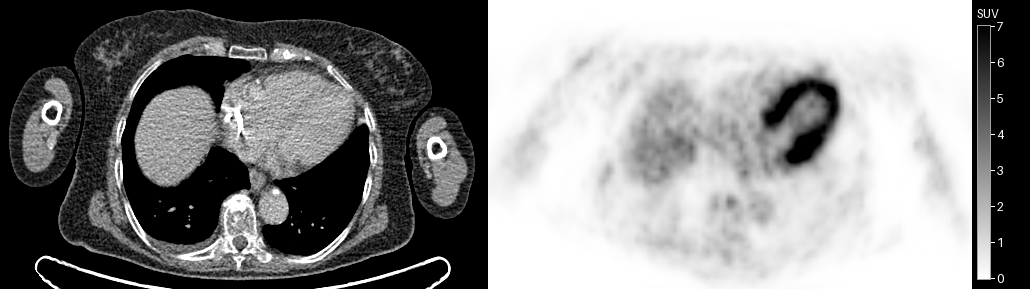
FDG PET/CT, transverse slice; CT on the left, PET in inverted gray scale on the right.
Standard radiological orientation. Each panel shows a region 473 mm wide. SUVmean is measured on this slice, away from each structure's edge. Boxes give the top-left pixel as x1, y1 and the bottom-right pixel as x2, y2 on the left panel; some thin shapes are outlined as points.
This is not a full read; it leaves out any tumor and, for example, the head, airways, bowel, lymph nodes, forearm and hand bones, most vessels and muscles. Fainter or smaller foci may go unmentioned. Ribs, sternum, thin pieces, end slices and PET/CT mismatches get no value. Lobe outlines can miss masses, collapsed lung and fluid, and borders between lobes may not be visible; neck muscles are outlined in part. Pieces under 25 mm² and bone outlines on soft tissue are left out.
Lower chest and upper abdomen.
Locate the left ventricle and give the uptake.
At x1=278 y1=94 x2=345 y2=159; SUVmean 4.5, above the liver.
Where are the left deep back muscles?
At x1=244 y1=257 x2=280 y2=272.
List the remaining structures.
Right lower lobe: x1=123 y1=100 x2=249 y2=248; SUVmean 0.8, well below the liver
Right deep back muscles: x1=200 y1=257 x2=232 y2=270
Inferior vena cava: x1=227 y1=137 x2=257 y2=161
Sternum: x1=229 y1=46 x2=266 y2=58
Vertebrae (parts of two levels): x1=215 y1=196 x2=268 y2=261 and x1=233 y1=256 x2=243 y2=265; SUVmean 1.6
Right humerus: x1=42 y1=101 x2=61 y2=124; SUVmean 0.8
Aorta: x1=260 y1=191 x2=288 y2=225; SUVmean 2.0, below the liver
Left humerus: x1=427 y1=137 x2=446 y2=159; SUVmean 1.3
Myocardium: outline 327,85 342,89 353,100 351,127 342,144 323,161 309,167 289,167 287,160 312,154 334,136 346,115 346,102 336,93 320,96 277,142 272,138 272,125 301,97; SUVmean 6.2, well above the liver
Left upper lobe: x1=352 y1=126 x2=368 y2=142
Right middle lobe: x1=133 y1=56 x2=248 y2=110; SUVmean 0.7, well below the liver
Left lower lobe: x1=263 y1=137 x2=368 y2=255; SUVmean 0.8, well below the liver
Right ribs: x1=130 y1=63 x2=157 y2=98 and x1=116 y1=119 x2=125 y2=142 and x1=115 y1=160 x2=122 y2=187 and x1=126 y1=205 x2=149 y2=245 and outline 220,236 223,239 210,258 186,259 181,256 197,253 213,245
Left ribs: x1=327 y1=66 x2=351 y2=88 and x1=366 y1=108 x2=374 y2=130 and x1=369 y1=143 x2=376 y2=165 and x1=363 y1=177 x2=369 y2=202 and outline 344,229 346,229 345,236 322,258 309,262 288,260 314,256 337,239 and x1=256 y1=238 x2=276 y2=255
Right atrium: x1=223 y1=86 x2=268 y2=155; SUVmean 2.1, below the liver
Left atrium: x1=270 y1=154 x2=277 y2=161
Liver: x1=135 y1=88 x2=212 y2=182; SUVmean 2.7
Right ventricle: x1=246 y1=69 x2=328 y2=127; SUVmean 2.9, similar to the liver